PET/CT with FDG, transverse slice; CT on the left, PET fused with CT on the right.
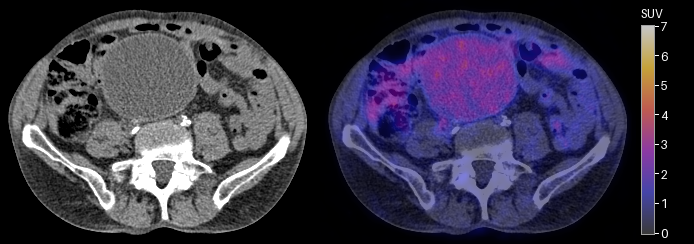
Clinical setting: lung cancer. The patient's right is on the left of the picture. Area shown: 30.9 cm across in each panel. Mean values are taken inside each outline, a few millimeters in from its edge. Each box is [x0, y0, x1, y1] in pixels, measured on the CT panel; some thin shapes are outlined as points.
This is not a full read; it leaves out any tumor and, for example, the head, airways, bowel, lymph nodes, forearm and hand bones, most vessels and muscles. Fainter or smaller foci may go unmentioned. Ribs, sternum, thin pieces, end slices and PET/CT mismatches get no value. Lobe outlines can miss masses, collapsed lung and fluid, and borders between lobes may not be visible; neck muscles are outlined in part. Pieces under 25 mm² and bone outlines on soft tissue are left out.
Lower abdomen, at the iliac crests.
On this slice:
Liver: [49, 112, 56, 130]
Left iliac artery: [178, 115, 190, 125]
Right iliac artery: [129, 118, 139, 133]
Left paraspinal muscles: [171, 191, 211, 225]; mean SUV 0.6
Right paraspinal muscles: [115, 188, 157, 225]; mean SUV 0.5
Right gluteus medius: [40, 154, 69, 174] and [78, 180, 85, 188]
Left psoas muscle: [195, 114, 226, 159]; mean SUV 0.9
Left iliacus muscle: [231, 160, 251, 170]
Right psoas muscle: [87, 121, 123, 156]; mean SUV 0.8
Right iliacus muscle: [64, 152, 89, 165]
Left iliac bone: outline 284,134 290,137 290,142 283,156 235,188 218,208 212,198 221,182 256,165; mean SUV 0.7
Right iliac bone: outline 27,123 34,123 49,144 67,160 100,175 106,190 114,195 110,210 101,205 83,177 43,151 24,144 23,128; mean SUV 0.7
Vertebrae (parts of two levels): outline 184,140 190,141 191,156 211,171 204,171 196,177 177,172 190,185 175,188 168,195 164,219 160,200 151,191 135,187 135,182 148,183 151,178 158,189 165,189 177,170 177,163 171,159 152,160 153,176 148,171 134,174 131,167 114,170 112,166 118,161 142,157 144,149 150,151 158,146 177,145 and [140, 174, 150, 182]; mean SUV 0.7